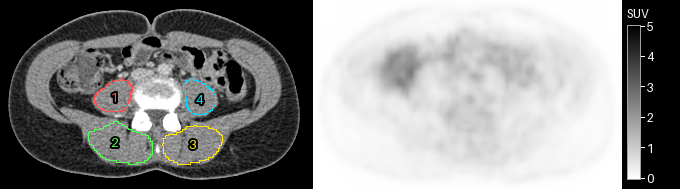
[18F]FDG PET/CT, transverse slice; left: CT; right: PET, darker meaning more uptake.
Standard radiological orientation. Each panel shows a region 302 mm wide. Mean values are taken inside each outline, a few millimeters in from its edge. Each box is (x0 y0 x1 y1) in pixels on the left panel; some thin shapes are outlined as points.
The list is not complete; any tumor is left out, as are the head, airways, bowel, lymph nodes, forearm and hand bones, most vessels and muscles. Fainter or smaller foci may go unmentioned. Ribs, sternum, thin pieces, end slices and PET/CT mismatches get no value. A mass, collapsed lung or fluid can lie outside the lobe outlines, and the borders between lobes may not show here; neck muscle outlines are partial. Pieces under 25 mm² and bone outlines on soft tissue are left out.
Abdominal level.
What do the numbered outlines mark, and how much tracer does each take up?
1: right psoas, SUVmean 0.6
2: right deep back muscles, SUVmean 0.5
3: left deep back muscles, SUVmean 0.6
4: left psoas, SUVmean 0.7
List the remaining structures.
Aorta: (159 64 170 73)
Vertebrae (parts of two levels): (133 91 179 127) and (163 112 179 128) and (137 121 150 130) and (163 121 175 130)